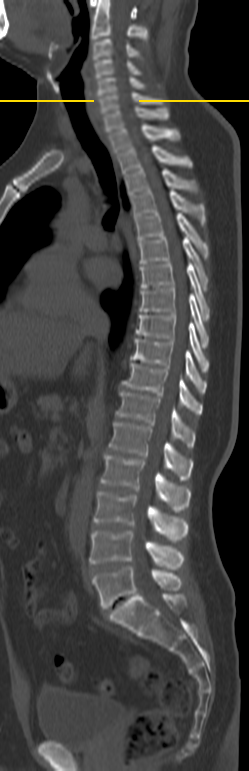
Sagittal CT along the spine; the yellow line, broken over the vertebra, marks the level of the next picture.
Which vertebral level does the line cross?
Level: C6.
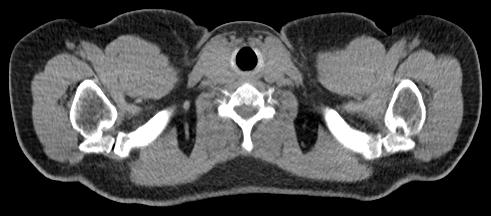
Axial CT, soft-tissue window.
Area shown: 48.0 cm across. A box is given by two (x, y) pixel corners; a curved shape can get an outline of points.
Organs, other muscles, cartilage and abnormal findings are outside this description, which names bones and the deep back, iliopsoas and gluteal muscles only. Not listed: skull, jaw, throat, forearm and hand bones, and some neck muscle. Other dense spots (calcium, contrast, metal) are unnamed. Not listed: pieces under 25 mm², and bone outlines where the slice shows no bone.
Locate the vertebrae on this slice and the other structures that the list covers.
[{"structure": "C6 vertebra", "location": "outline (246, 83) (260, 93) (271, 88) (271, 98) (275, 100) (267, 101) (269, 96) (266, 93) (262, 96) (263, 106) (245, 102) (232, 105) (232, 110) (244, 120) (251, 119) (261, 110) (274, 111) (272, 116) (264, 116) (252, 123) (249, 130) (251, 149) (243, 146) (243, 128) (231, 116) (221, 115) (218, 110) (221, 104) (218, 100) (228, 103) (232, 98) (223, 91) (232, 94)"}, {"structure": "left clavicle", "location": "(325, 109)-(382, 157)"}, {"structure": "right clavicle", "location": "(114, 110)-(170, 155)"}, {"structure": "left humerus", "location": "(385, 79)-(425, 137)"}, {"structure": "right humerus", "location": "(70, 80)-(116, 138)"}, {"structure": "left scapula", "location": "(382, 132)-(413, 151)"}, {"structure": "right scapula", "location": "(80, 134)-(114, 152)"}, {"structure": "left deep back muscles (part)", "location": "(253, 123)-(279, 153)"}, {"structure": "right deep back muscles (part)", "location": "(212, 125)-(235, 149)"}]